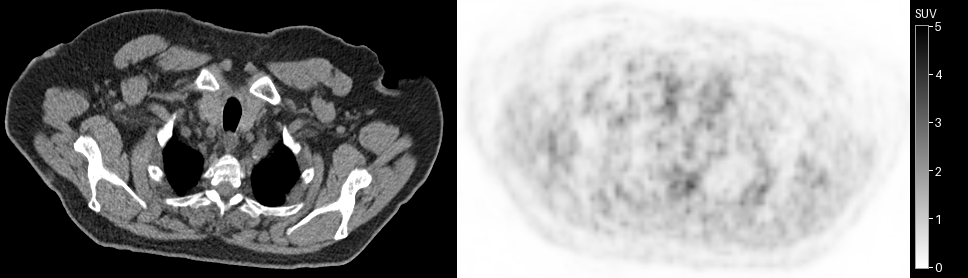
PET/CT with FDG, axial view; CT on the left, PET in inverted gray scale on the right.
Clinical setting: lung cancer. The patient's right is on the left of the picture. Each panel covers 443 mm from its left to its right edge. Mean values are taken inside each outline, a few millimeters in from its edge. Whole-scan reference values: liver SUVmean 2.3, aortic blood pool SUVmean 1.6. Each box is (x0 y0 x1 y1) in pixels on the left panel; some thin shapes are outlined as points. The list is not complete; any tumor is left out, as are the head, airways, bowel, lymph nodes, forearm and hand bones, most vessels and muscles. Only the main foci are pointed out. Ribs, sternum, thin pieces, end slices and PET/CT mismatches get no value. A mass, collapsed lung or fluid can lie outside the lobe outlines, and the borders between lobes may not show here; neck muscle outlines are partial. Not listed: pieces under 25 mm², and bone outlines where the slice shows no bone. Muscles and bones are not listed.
Lower neck and top of the chest.
Upper lobe of the left lung (252 145 297 205): mean SUV 0.6, well below the liver. Upper lobe of the right lung (164 139 200 192): mean SUV 0.7, well below the liver. The left lobe of the thyroid is at (231 90 259 131), mean SUV 1.6, below the liver. Right lobe of the thyroid, (201 90 230 126), mean SUV 2.1, similar to the liver.